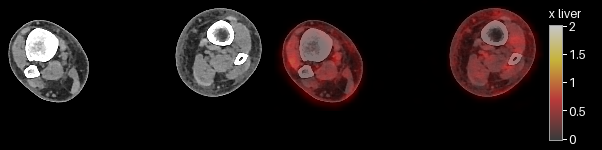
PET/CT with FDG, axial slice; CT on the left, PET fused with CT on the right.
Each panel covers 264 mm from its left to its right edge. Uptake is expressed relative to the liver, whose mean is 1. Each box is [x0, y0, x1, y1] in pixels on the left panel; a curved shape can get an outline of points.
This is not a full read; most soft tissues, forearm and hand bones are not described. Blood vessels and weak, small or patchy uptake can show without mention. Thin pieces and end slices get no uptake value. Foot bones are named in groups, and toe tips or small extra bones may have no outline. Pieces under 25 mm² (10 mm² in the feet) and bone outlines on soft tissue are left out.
The slice passes through the lower legs.
The left fibula is at [235, 52, 247, 63]. The right fibula is at [24, 64, 39, 77]. Left tibia [207, 20, 234, 45]: mean uptake 0.1 times the liver's. Right tibia, [24, 27, 59, 60], mean uptake 0.1 times the liver's.